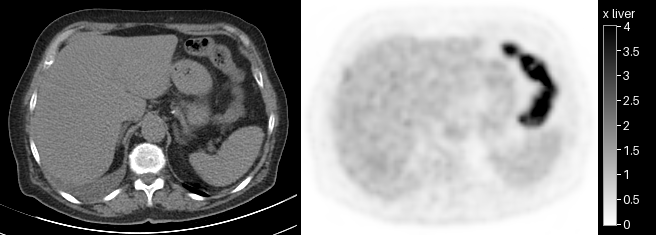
FDG PET/CT, axial view; left: CT; right: PET, darker meaning more uptake.
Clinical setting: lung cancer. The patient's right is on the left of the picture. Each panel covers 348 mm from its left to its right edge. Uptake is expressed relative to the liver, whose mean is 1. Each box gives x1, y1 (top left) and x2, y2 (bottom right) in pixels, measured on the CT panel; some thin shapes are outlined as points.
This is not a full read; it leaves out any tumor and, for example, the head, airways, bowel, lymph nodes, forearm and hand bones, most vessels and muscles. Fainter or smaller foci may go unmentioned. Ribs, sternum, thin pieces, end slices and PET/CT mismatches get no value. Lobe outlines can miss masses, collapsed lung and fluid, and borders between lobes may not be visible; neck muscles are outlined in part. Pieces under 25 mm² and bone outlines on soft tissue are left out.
The slice passes through the abdomen.
[{"structure": "left adrenal gland", "location": "x1=175 y1=128 x2=184 y2=142"}, {"structure": "right adrenal gland", "location": "x1=120 y1=124 x2=125 y2=137"}, {"structure": "liver", "location": "x1=34 y1=32 x2=178 y2=183", "uptake": "mean uptake on this slice 1.0 times the whole liver's mean"}, {"structure": "left lower lobe", "location": "x1=185 y1=186 x2=206 y2=195"}, {"structure": "spleen", "location": "x1=189 y1=125 x2=263 y2=186", "uptake": "mean uptake 0.9 times the liver's"}, {"structure": "stomach", "location": "x1=171 y1=59 x2=212 y2=131", "uptake": "mean uptake 1.0 times the liver's; in or next to it: peak uptake 2.4 times the liver's mean"}, {"structure": "aorta", "location": "x1=141 y1=118 x2=165 y2=141", "uptake": "mean uptake 1.0 times the liver's"}, {"structure": "inferior vena cava", "location": "x1=121 y1=111 x2=131 y2=121"}, {"structure": "left deep back muscles", "location": "x1=153 y1=189 x2=196 y2=209", "uptake": "mean uptake 0.3 times the liver's"}, {"structure": "right deep back muscles", "location": "x1=101 y1=192 x2=145 y2=213", "uptake": "mean uptake 0.4 times the liver's"}, {"structure": "vertebrae (parts of two levels)", "location": "x1=129 y1=144 x2=164 y2=174 and x1=156 y1=178 x2=162 y2=183 and outline 137,183 147,186 154,183 160,183 162,186 152,192 150,197 151,203 149,204 146,192 141,188 135,187"}, {"structure": "right ribs", "location": "x1=30 y1=92 x2=35 y2=109 and x1=31 y1=142 x2=38 y2=163 and x1=104 y1=189 x2=120 y2=200 and x1=61 y1=192 x2=78 y2=203"}, {"structure": "left ribs", "location": "x1=255 y1=72 x2=262 y2=86 and x1=269 y1=115 x2=273 y2=131 and x1=233 y1=177 x2=251 y2=192 and x1=189 y1=194 x2=203 y2=199"}]
There is also increased uptake at x1=201 y1=43 x2=255 y2=125 (peak above 4 times the liver's mean, the top of the scale).